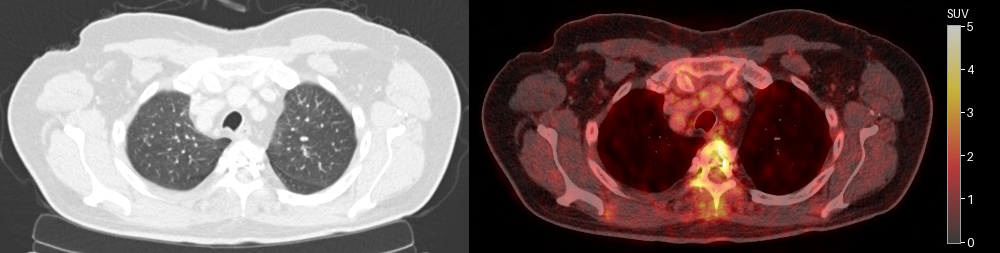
[18F]FDG PET/CT, axial slice (lung window); left: CT; right: fused PET/CT.
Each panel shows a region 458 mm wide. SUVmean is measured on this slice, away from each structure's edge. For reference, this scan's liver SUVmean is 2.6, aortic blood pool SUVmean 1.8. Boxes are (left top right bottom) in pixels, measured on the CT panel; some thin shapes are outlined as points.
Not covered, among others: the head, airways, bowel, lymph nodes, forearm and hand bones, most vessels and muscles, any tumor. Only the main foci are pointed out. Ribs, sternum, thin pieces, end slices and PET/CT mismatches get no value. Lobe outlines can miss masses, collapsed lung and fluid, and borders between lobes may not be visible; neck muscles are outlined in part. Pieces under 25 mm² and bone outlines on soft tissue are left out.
Chest.
[{"structure": "left lower lobe", "location": "(274 170 327 194)"}, {"structure": "left upper lobe", "location": "(266 82 356 186)", "uptake": "SUVmean 0.6, well below the liver"}, {"structure": "right upper lobe", "location": "(126 90 230 191)", "uptake": "SUVmean 0.6, well below the liver"}, {"structure": "left deep back muscles", "location": "(248 190 281 215)", "uptake": "SUVmean 1.5"}, {"structure": "right deep back muscles", "location": "(203 192 239 215)", "uptake": "SUVmean 1.8"}, {"structure": "left clavicle", "location": "(254 71 265 85)"}, {"structure": "right clavicle", "location": "(203 73 220 90)"}, {"structure": "left scapula", "location": "outline 400,125 404,130 392,139 390,161 371,190 372,205 350,215 351,207 367,193 388,160 388,130"}, {"structure": "right scapula", "location": "outline 66,125 83,132 86,164 106,189 113,189 128,200 130,209 127,213 123,207 107,199 95,204 84,201 92,191 92,183 77,143 65,131", "uptake": "SUVmean 1.0"}, {"structure": "sternum", "location": "(205 56 265 76)"}, {"structure": "vertebrae (parts of two levels)", "location": "(228 141 253 160) and (246 150 254 157) and (238 158 247 164) and (249 161 257 177) and outline 231,165 234,165 232,168 236,168 233,178 240,184 261,182 261,186 254,187 245,196 244,204 234,187 222,183 214,189 218,181 229,177"}, {"structure": "right ribs", "location": "(173 67 196 92) and (140 84 156 101) and (114 122 124 144) and (217 159 225 171) and outline 117,161 125,165 144,184 145,189 156,197 138,191 121,172"}, {"structure": "left ribs", "location": "(273 62 299 87) and (319 78 334 92) and (352 108 364 126) and (360 133 368 158) and outline 359,167 344,191 330,200 306,204 283,201 279,197 278,190 302,196 322,195"}]
Focal uptake at the edge of the spine, at (242 142 253 168): peak SUV 4.8 in this picture. At the edge of a vertebra, degenerative change or muscle can take up FDG; infection, inflammation or a tumor can look the same.